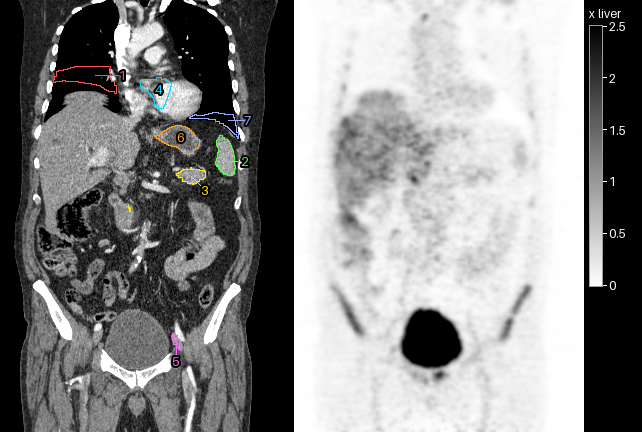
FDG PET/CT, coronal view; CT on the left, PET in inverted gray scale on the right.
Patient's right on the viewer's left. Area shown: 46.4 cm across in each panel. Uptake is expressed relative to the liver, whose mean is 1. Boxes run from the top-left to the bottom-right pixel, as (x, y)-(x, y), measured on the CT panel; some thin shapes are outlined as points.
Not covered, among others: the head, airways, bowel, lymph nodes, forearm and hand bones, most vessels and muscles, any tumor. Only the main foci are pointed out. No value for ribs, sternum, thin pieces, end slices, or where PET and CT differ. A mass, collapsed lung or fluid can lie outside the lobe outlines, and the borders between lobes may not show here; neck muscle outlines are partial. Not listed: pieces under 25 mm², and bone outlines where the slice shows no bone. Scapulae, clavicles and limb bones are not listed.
The plane lies in the middle of the trunk.
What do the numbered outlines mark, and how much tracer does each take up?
1: middle lobe of the right lung, about 0.1 x liver
2: spleen, about 0.5 x liver
3: pancreas, about 0.5 x liver
4: left atrium, about 0.5 x liver
5: left iliac or femoral vein
6: stomach with its contents, about 0.3 x liver
7: lower lobe of the left lung
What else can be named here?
Left adrenal: (171, 180)-(175, 184)
Liver: (38, 102)-(139, 219); mean uptake on this slice 1.0 times the whole liver's mean
Lower lobe of the right lung: outline (63, 81) (95, 85) (108, 92) (113, 92) (116, 94) (120, 108) (116, 111) (108, 108) (106, 106) (108, 96) (102, 91) (91, 89) (74, 90) (65, 93) (62, 96) (62, 108) (45, 119) (49, 102) (53, 97) (53, 92) (51, 91) (53, 83); about 0.2 x liver
Upper lobe of the left lung: (164, 0)-(233, 114); about 0.1 x liver
Upper lobe of the right lung: (56, 1)-(118, 70); about 0.1 x liver
Heart muscle: outline (176, 77) (185, 77) (193, 81) (200, 90) (201, 99) (197, 108) (189, 116) (181, 119) (170, 119) (161, 112) (177, 113) (187, 109) (192, 102) (190, 89) (183, 84) (172, 82); about 0.3 x liver
Right atrium: (122, 85)-(147, 112); about 0.4 x liver
Left ventricle: (161, 83)-(191, 112); about 0.4 x liver
Aorta: (129, 23)-(163, 55) and (137, 221)-(147, 257); about 0.3 x liver
Left iliac or femoral artery: (175, 321)-(183, 339)
Right iliac or femoral artery: (129, 259)-(139, 272) and (95, 323)-(100, 329)
Right iliac or femoral vein: (93, 330)-(102, 342)
IVC: (121, 111)-(142, 134); about 0.4 x liver
Portal or splenic vein: (86, 147)-(110, 166) and (173, 167)-(179, 170); about 0.9 x liver
Pulmonary artery: (141, 45)-(163, 63); about 0.4 x liver
Left gluteus medius: (231, 324)-(238, 339)
Right gluteus medius: (34, 315)-(38, 336)
Left gluteus minimus: (218, 306)-(235, 344); about 0.2 x liver
Right gluteus minimus: (37, 295)-(55, 340); about 0.2 x liver
Left iliopsoas muscle: (185, 300)-(219, 378); about 0.3 x liver
Right iliopsoas muscle: (61, 308)-(90, 376); about 0.2 x liver
Left pelvic bone: outline (231, 283) (236, 283) (240, 289) (228, 300) (214, 339) (210, 342) (205, 342) (206, 328) and outline (169, 353) (170, 368) (161, 370) (142, 387) (139, 387) (136, 371) (155, 365); about 1.1 x liver
Right pelvic bone: outline (38, 279) (44, 283) (52, 299) (55, 300) (67, 320) (71, 332) (69, 339) (61, 335) (51, 317) (45, 298) (33, 286) (33, 283) and outline (101, 349) (117, 365) (134, 373) (133, 387) (129, 387) (109, 370) (101, 369) (98, 363); about 1.0 x liver
Right ribs: (91, 0)-(103, 1) and (71, 7)-(81, 12) and (56, 25)-(62, 33) and (53, 44)-(57, 54) and (49, 62)-(55, 70) and (47, 81)-(52, 91) and (42, 99)-(48, 111) and (35, 124)-(40, 138) and (34, 157)-(37, 166) and (33, 194)-(39, 198)
Left ribs: (184, 0)-(195, 3) and (208, 9)-(216, 15) and (225, 26)-(230, 33) and (228, 43)-(234, 51) and (228, 60)-(233, 69) and (232, 79)-(236, 91) and (233, 100)-(238, 113) and (237, 126)-(243, 139) and (239, 158)-(242, 168) and (235, 197)-(240, 207)
Further areas of uptake in the abdomen or pelvis: (108, 310)-(166, 366); peak above the display maximum of 2.5 x liver.